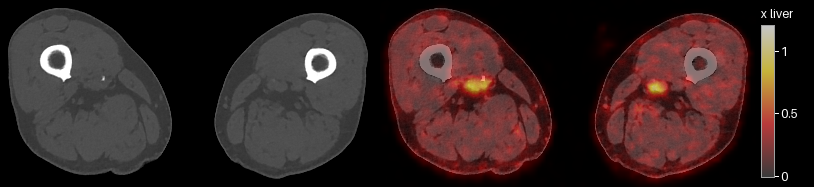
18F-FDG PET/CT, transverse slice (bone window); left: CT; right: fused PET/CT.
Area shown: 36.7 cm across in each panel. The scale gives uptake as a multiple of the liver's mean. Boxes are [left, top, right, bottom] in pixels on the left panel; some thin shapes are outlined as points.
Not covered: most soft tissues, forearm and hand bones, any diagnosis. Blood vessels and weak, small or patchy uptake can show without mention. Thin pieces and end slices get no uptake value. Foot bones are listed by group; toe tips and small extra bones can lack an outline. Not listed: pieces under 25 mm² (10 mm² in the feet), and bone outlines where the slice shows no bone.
The slice passes through the thighs.
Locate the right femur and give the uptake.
At [39, 42, 73, 79]; mean uptake 0.1 times the liver's.
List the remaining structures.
Left femur: [304, 45, 337, 82]; mean uptake 0.1 times the liver's